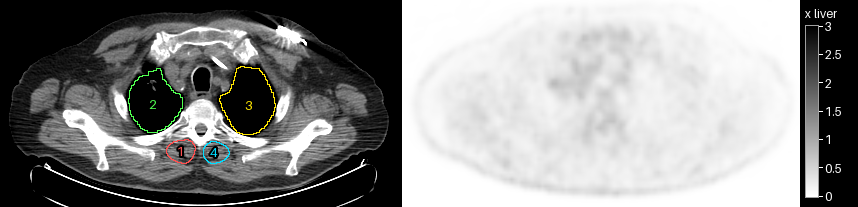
18F-FDG PET/CT, axial view; left: CT; right: PET, darker meaning more uptake.
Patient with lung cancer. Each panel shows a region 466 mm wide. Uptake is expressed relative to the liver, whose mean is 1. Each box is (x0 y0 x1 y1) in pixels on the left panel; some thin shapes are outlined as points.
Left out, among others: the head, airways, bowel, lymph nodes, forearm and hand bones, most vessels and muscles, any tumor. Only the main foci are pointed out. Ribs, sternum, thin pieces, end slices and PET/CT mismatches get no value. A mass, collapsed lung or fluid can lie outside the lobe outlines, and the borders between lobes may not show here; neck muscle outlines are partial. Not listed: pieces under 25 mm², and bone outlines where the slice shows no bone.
Lower neck and top of the chest.
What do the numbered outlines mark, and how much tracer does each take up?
1: right paraspinal muscles, about 0.3 x liver
2: upper lobe of the right lung, about 0.2 x liver
3: upper lobe of the left lung, about 0.2 x liver
4: left paraspinal muscles, about 0.3 x liver
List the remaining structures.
Left scapula: outline 315,119 324,120 332,129 311,140 298,157 296,173 286,172 291,160 291,154 287,150 272,150 247,158 257,150 297,136; about 0.3 x liver
Right scapula: outline 72,109 85,112 109,135 144,151 141,153 110,144 104,150 107,168 98,168 99,155 96,148 81,129 71,127 65,121 64,112; about 0.4 x liver
Sternum: (177 27 229 46)
Vertebrae (parts of two levels): (187 99 215 114) and (171 113 228 144)
Right ribs: (150 41 166 62) and (115 94 127 118) and outline 184,112 186,113 185,121 160,140 147,145 133,141 133,137 155,135 168,129 180,119
Left ribs: (241 46 256 63) and (275 96 288 121) and outline 218,114 222,122 235,133 252,139 266,139 268,142 259,147 240,143 218,125